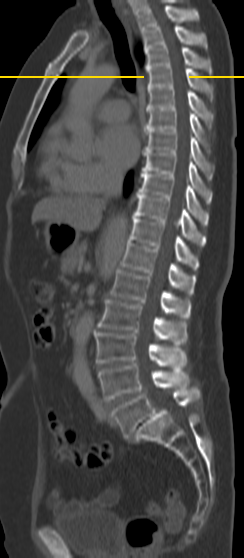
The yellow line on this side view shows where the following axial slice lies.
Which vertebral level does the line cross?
Level: T4.
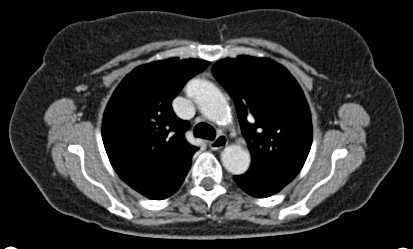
Axial CT, soft-tissue window.
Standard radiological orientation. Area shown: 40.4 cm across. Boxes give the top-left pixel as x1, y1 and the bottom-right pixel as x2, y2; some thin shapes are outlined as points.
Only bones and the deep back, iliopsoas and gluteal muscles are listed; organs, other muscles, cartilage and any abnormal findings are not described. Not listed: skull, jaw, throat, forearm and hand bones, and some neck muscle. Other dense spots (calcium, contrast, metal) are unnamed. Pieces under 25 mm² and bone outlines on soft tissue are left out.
| Structure | Location |
|---|---|
| T4 vertebra | x1=193 y1=152 x2=220 y2=184 and x1=190 y1=185 x2=225 y2=204 |
| left 3rd rib | x1=301 y1=145 x2=314 y2=176 |
| left 4th rib | x1=256 y1=195 x2=282 y2=205 |
| right 2nd rib | x1=149 y1=55 x2=159 y2=60 |
| right 3rd rib | x1=98 y1=134 x2=112 y2=174 |
| right 4th rib | x1=141 y1=198 x2=168 y2=209 |
| sternum | x1=196 y1=45 x2=223 y2=60 |
| left scapula | outline 337,149 345,149 346,154 335,161 331,176 311,192 305,203 308,211 279,217 282,209 303,199 316,184 328,176 332,166 331,156 |
| right scapula | outline 70,145 82,148 86,174 127,207 130,217 109,209 111,201 108,195 84,175 80,158 69,150 |
| left deep back muscles | x1=213 y1=197 x2=240 y2=214 |
| right deep back muscles | x1=178 y1=197 x2=205 y2=214 |